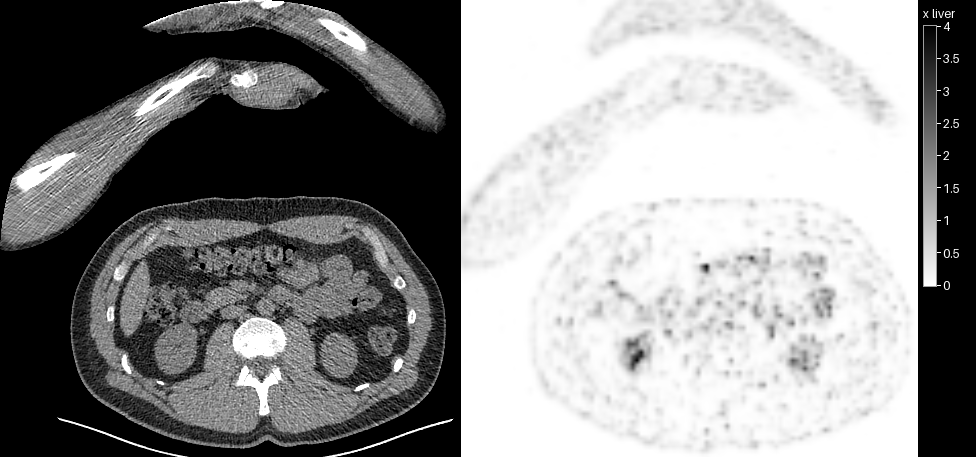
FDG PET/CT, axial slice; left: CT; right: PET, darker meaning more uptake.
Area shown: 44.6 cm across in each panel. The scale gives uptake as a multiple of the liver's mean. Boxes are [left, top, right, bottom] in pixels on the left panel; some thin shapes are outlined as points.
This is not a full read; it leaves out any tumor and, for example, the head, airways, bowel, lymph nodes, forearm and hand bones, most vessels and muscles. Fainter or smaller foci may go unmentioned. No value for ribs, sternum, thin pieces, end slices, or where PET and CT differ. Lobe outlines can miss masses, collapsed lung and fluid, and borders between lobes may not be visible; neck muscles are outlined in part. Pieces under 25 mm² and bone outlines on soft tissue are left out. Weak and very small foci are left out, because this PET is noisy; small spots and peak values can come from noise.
The slice passes through the abdomen.
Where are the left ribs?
At [395, 277, 404, 287] and [409, 311, 414, 322] and [394, 358, 402, 370] and [355, 383, 368, 390].
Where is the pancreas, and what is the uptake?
At [206, 286, 238, 307]; about 0.4 x liver.
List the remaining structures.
Right kidney: [155, 325, 197, 375]; about 1.3 x liver
Aorta: [256, 299, 275, 315]; about 0.5 x liver
Right paraspinal muscles: [171, 383, 256, 430]; about 0.1 x liver
IVC: [221, 305, 243, 318]
Right ribs: [114, 269, 120, 279] and [107, 306, 113, 320] and [121, 355, 130, 373]
Left psoas muscle: [284, 320, 313, 368]; about 0.1 x liver
Liver: [120, 260, 149, 338]
Vertebrae (parts of two levels): [234, 318, 285, 357] and [237, 366, 248, 385] and [274, 368, 280, 379] and outline 271,374 276,378 276,382 267,388 265,397 268,413 260,414 260,395 253,385 244,385 244,381 251,375 263,383; about 0.7 x liver
Left kidney: [319, 331, 358, 378]
Left paraspinal muscles: [271, 378, 351, 428]; about 0.1 x liver
Right psoas muscle: [206, 324, 233, 371]; about 0.3 x liver
Increased uptake in or close to the right kidney lies at [166, 339, 176, 347] and [169, 349, 183, 369]; highest among them: up to 3.8 x liver.